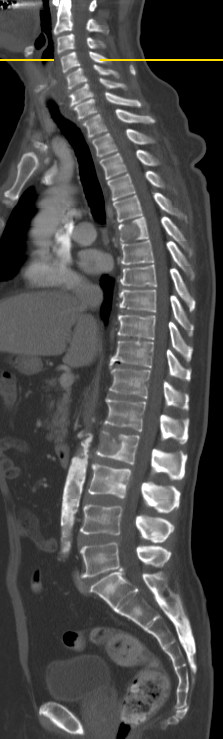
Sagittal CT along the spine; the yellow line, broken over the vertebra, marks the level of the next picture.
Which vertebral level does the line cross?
The line crosses the C4 vertebral body.
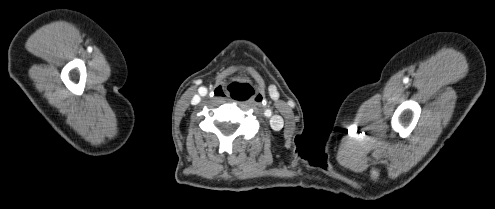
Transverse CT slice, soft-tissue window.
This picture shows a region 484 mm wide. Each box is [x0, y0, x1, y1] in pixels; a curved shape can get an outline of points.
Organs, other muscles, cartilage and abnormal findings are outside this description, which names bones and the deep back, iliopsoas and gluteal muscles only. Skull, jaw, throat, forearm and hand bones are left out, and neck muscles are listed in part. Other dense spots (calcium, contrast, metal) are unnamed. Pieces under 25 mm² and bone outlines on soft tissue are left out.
| Structure | Location |
|---|---|
| C4 vertebra | [198, 102, 257, 152] |
| left humerus | [392, 99, 420, 137] |
| right humerus | [61, 58, 86, 94] |